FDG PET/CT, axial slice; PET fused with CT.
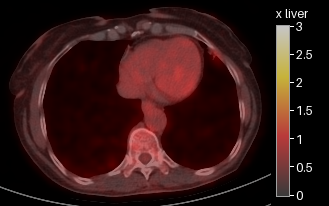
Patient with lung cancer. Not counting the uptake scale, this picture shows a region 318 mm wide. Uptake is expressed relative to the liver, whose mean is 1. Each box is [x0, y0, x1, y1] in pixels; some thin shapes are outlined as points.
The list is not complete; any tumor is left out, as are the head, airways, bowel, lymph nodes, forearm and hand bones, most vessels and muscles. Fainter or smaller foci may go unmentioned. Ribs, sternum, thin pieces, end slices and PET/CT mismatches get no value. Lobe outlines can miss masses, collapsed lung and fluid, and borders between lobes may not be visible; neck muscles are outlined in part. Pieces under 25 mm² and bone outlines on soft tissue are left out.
Chest.
Left lower lobe [162, 71, 239, 168]: mean uptake 0.3 times the liver's. Right lower lobe [43, 81, 142, 176]: mean uptake 0.3 times the liver's. Right middle lobe, [47, 40, 127, 86], mean uptake 0.2 times the liver's. Left upper lobe at [203, 54, 226, 77]. Myocardium: outline 180,37 191,40 197,46 202,69 194,91 184,99 171,101 156,93 154,76 167,48. Right atrium [119, 62, 149, 94]: mean uptake 0.8 times the liver's. Left ventricle [161, 42, 196, 91]: mean uptake 0.8 times the liver's. Right ventricle [128, 39, 175, 79]: mean uptake 0.7 times the liver's. Aorta [144, 108, 166, 130]: mean uptake 0.7 times the liver's. The inferior vena cava is at [116, 82, 138, 98]. The left deep back muscles are at [151, 170, 191, 185], mean uptake 0.3 times the liver's. Right deep back muscles, [104, 173, 143, 187], mean uptake 0.3 times the liver's. Vertebrae (parts of two levels) [124, 128, 167, 175] and [141, 168, 152, 178]: mean uptake 0.9 times the liver's. Right ribs: [50, 48, 67, 65] and [38, 83, 45, 105] and [41, 117, 46, 137] and [51, 155, 64, 173] and [108, 156, 128, 175] and [75, 178, 92, 184]. Left ribs: [200, 38, 212, 47] and [228, 65, 238, 83] and [240, 103, 243, 119] and [230, 141, 239, 158] and [162, 152, 176, 166] and [196, 169, 212, 174].